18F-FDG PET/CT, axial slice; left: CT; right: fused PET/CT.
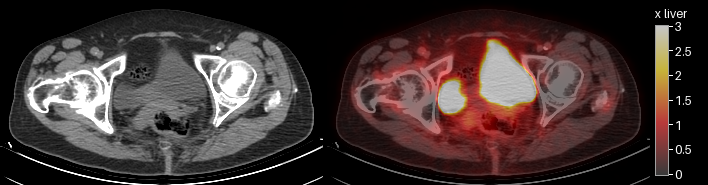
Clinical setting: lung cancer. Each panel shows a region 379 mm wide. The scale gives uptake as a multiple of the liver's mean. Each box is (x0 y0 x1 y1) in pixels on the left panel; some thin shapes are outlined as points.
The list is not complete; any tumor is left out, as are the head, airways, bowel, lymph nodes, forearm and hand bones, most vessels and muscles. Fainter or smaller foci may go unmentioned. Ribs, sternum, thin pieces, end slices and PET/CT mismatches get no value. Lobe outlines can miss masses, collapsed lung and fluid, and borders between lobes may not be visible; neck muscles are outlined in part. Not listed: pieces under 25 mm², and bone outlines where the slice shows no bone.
Pelvis.
[{"structure": "urinary bladder", "location": "(148 52 205 98) and (115 85 127 101)", "uptake": "peak above 3 times the liver's mean, the top of the scale"}, {"structure": "left external iliac or femoral artery", "location": "(216 42 224 50)"}, {"structure": "right femoral artery", "location": "(90 47 97 55)"}, {"structure": "left external iliac or femoral vein", "location": "(209 46 216 51)"}, {"structure": "right femoral vein", "location": "(97 51 102 57)"}, {"structure": "left gluteus maximus", "location": "outline 277,109 284,111 283,119 256,140 209,159 192,160 185,156 188,150 206,143 222,130 242,120 261,117", "uptake": "mean uptake 0.3 times the liver's"}, {"structure": "right gluteus maximus", "location": "outline 43,118 72,122 110,142 142,149 148,158 143,161 125,159 78,146 49,128", "uptake": "mean uptake 0.4 times the liver's"}, {"structure": "left gluteus minimus", "location": "(263 66 271 88)"}, {"structure": "left iliopsoas", "location": "(225 39 252 57)", "uptake": "mean uptake 0.2 times the liver's"}, {"structure": "right iliopsoas", "location": "(63 51 84 65)", "uptake": "mean uptake 0.3 times the liver's"}, {"structure": "left hip bone around the acetabulum", "location": "outline 195,56 218,56 224,59 226,67 218,72 218,82 227,92 246,98 216,126 213,123 216,115 215,98 195,63", "uptake": "mean uptake 0.3 times the liver's"}, {"structure": "right acetabulum, superior pubic ramus and ischium", "location": "outline 120,56 125,57 124,68 114,77 110,86 106,115 112,132 108,133 76,111 92,101 104,85 94,68", "uptake": "mean uptake 0.4 times the liver's"}, {"structure": "left femur", "location": "(218 60 256 98) and (269 93 279 106)", "uptake": "mean uptake 0.1 times the liver's"}, {"structure": "right femur", "location": "(28 70 101 112)", "uptake": "mean uptake 0.3 times the liver's"}]
On PET there is increased uptake at (111 79 138 113) and (152 40 209 107), in or next to the urinary bladder (highest among them: peak above 3 times the liver's mean, the top of the scale).